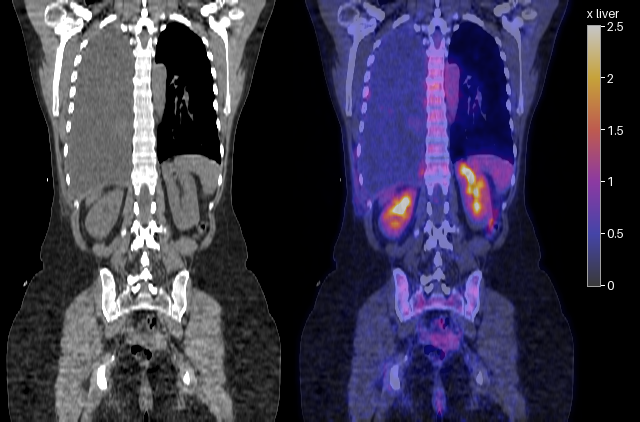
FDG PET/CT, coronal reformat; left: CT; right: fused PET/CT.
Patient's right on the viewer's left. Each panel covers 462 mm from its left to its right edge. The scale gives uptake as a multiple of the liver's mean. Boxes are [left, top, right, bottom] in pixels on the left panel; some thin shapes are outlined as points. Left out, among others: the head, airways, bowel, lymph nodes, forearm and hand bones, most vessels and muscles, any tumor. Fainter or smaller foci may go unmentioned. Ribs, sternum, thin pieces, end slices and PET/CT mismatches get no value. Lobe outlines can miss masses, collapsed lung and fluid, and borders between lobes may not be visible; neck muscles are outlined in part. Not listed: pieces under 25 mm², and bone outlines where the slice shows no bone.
The plane lies in the back part of the trunk.
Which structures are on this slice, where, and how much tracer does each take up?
Left kidney [163, 163, 199, 230]: mean uptake 1.2 times the liver's. The right kidney is at [85, 191, 121, 237], mean uptake 1.8 times the liver's. Liver at [86, 191, 100, 205]. Left lower lobe, [156, 56, 219, 162], mean uptake 0.4 times the liver's. The left upper lobe is at [156, 22, 212, 83], mean uptake 0.3 times the liver's. Spleen [173, 156, 218, 193]: mean uptake 0.9 times the liver's. The aorta is at [152, 63, 166, 121], mean uptake 0.8 times the liver's. The left deep back muscles are at [151, 241, 179, 274] and [148, 0, 163, 21], mean uptake 0.3 times the liver's. Right deep back muscles [114, 247, 138, 277] and [124, 0, 138, 21]: mean uptake 0.3 times the liver's. Left gluteus maximus, [184, 291, 229, 418], mean uptake 0.2 times the liver's. Right gluteus maximus [56, 291, 101, 421]: mean uptake 0.3 times the liver's. The left gluteus medius is at [189, 281, 195, 299]. Right gluteus medius: [91, 278, 101, 308]. The left psoas is at [158, 188, 163, 212]. The right psoas is at [124, 188, 131, 224]. Left ilium [171, 272, 188, 321]: mean uptake 0.7 times the liver's. The left ischium is at [183, 372, 189, 383]. Right ilium, [100, 269, 117, 321], mean uptake 0.7 times the liver's. Right ischium at [98, 366, 106, 390]. The right hip bone is at [110, 356, 113, 362]. Sacrum [117, 288, 171, 315] and [148, 284, 156, 293] and [131, 284, 139, 290]: mean uptake 0.7 times the liver's. The left clavicle is at [202, 0, 221, 15], mean uptake 0.2 times the liver's. Right clavicle: [71, 3, 90, 21]. The left humerus is at [229, 6, 243, 21]. Right humerus [45, 3, 65, 27]: mean uptake 0.3 times the liver's. Left scapula, outline 211,13 215,22 220,22 224,16 229,19 229,27 226,28 229,91 229,112 227,115 224,112 227,99 226,50 224,41 211,27 209,21 and [223, 0, 237, 8], mean uptake 0.3 times the liver's. Right scapula outline 66,16 69,16 70,19 76,19 79,16 82,19 82,27 77,33 73,34 73,37 66,41 62,53 58,81 58,112 57,115 54,115 54,72 60,43 59,34 56,33 55,28 62,24 and [56, 0, 65, 5]: mean uptake 0.4 times the liver's. Vertebrae (parts of 18 levels), [142, 0, 145, 5] and [142, 9, 146, 15] and [160, 13, 164, 18] and [136, 19, 152, 27] and [128, 25, 140, 33] and [148, 28, 157, 33] and [136, 38, 152, 52] and [135, 53, 150, 65] and [133, 66, 149, 80] and [133, 81, 150, 93] and [134, 94, 151, 108] and [134, 109, 153, 124] and [133, 125, 154, 140] and [132, 141, 155, 155] and [131, 159, 156, 177] and [132, 178, 155, 196] and [134, 203, 138, 212] and [151, 203, 155, 212] and [131, 222, 165, 249] and [122, 228, 125, 233] and [131, 241, 133, 249] and [156, 244, 158, 249] and [141, 253, 148, 265] and [139, 269, 151, 277] and [131, 275, 137, 283], mean uptake 0.9 times the liver's. Right ribs: [100, 13, 115, 27] and [122, 25, 127, 30] and [130, 38, 136, 46] and [81, 41, 86, 49] and [74, 56, 80, 65] and [71, 72, 76, 80] and [70, 88, 74, 96] and [68, 103, 72, 112] and [67, 122, 69, 130] and [64, 144, 66, 155] and [67, 175, 68, 183] and [74, 200, 77, 208]. Left ribs: [170, 13, 189, 24] and [160, 25, 164, 30] and [202, 38, 207, 46] and [153, 38, 156, 46] and [208, 53, 212, 58] and [211, 69, 215, 77] and [213, 84, 216, 93] and [213, 100, 217, 112] and [216, 119, 219, 130] and [220, 144, 223, 155] and [219, 175, 221, 183] and [210, 203, 212, 208].
On PET there is increased uptake at [168, 166, 185, 196] and [180, 200, 186, 212], in or next to the left kidney (brightest of these: peak above 2.5 times the liver's mean, the top of the scale). Increased uptake in or close to the right kidney lies at [98, 197, 116, 215]; peak above 2.5 times the liver's mean, the top of the scale.